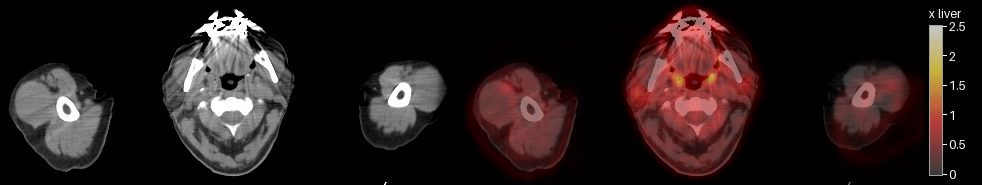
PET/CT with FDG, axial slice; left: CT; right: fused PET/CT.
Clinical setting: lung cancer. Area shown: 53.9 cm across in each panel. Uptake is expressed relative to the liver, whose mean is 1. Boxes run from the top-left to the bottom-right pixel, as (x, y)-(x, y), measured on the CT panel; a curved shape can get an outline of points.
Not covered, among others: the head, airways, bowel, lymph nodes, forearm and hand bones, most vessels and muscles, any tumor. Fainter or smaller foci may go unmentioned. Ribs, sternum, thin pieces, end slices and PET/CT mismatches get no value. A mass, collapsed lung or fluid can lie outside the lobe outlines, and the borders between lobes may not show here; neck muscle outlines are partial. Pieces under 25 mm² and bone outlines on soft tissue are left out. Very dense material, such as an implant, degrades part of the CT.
Level of the upper cervical spine.
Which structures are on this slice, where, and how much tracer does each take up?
[{"structure": "left humerus", "location": "(388, 83)-(410, 107)"}, {"structure": "right humerus", "location": "(57, 97)-(78, 121)"}, {"structure": "cervical vertebrae (parts of two levels)", "location": "(211, 97)-(218, 111) and (217, 97)-(247, 114) and (247, 99)-(251, 110) and (198, 102)-(205, 108)"}]
A focus of increased uptake lies at the level of the upper neck, left of the midline, in front of the spine, at (244, 75)-(250, 81); peak uptake 1.6 times the liver's mean. There is a focus of increased uptake at the level of the upper neck, right of the midline, in front of the spine (peak uptake 1.6 times the liver's mean), at (212, 76)-(217, 83).